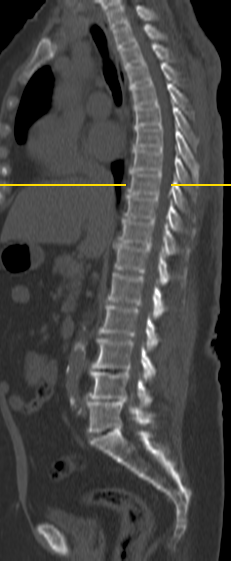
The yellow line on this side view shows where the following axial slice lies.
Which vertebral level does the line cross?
The line crosses the T9 vertebral body.
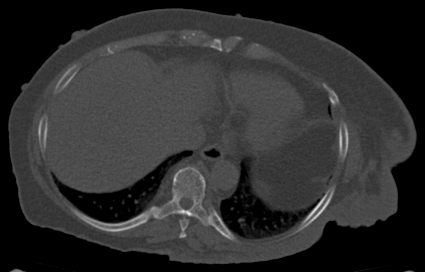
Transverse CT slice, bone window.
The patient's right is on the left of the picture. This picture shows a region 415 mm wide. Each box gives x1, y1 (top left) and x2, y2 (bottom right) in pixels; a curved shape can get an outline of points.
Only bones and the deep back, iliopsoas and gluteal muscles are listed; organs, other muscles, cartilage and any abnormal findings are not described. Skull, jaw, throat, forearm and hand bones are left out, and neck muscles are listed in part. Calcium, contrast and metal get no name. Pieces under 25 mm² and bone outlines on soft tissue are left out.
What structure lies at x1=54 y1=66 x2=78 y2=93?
Right 7th rib.
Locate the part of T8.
At x1=179 y1=217 x2=189 y2=233.
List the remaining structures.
Sternum: x1=200 y1=35 x2=227 y2=50
T9 vertebra: x1=156 y1=166 x2=209 y2=224
Left deep back muscles: x1=188 y1=222 x2=222 y2=247
Right 8th rib: x1=39 y1=116 x2=47 y2=152
Left 6th rib: x1=324 y1=85 x2=338 y2=105
Left 7th rib: x1=339 y1=123 x2=347 y2=161
Right deep back muscles: x1=143 y1=217 x2=178 y2=236
Left 8th rib: outline 331,188 333,188 332,195 326,207 303,229 290,235
Right 9th rib: outline 153,206 159,207 147,221 122,230 100,229 74,212 97,222 115,225 127,222
Left 9th rib: x1=208 y1=208 x2=236 y2=240